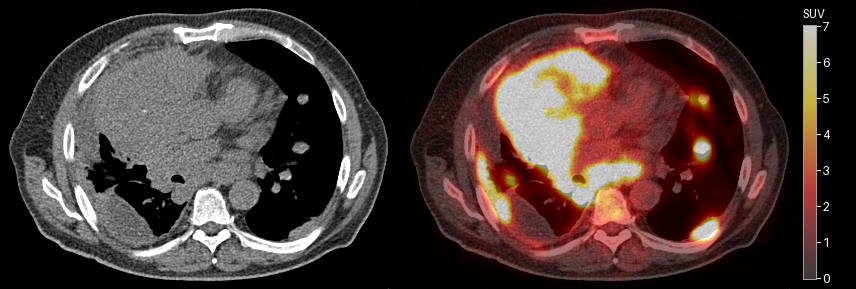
[18F]FDG PET/CT, axial view; left: CT; right: fused PET/CT.
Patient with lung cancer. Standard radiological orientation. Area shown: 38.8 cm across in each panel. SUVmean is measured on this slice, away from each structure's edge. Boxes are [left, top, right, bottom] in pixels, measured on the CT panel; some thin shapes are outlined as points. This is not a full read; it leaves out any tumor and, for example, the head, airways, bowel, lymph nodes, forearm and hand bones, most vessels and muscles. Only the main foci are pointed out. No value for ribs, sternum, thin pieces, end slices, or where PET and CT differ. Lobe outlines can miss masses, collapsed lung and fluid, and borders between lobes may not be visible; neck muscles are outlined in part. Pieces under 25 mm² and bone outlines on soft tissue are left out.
The slice passes through the chest.
Structures:
Lower lobe of the left lung: [246, 134, 341, 240]; mean SUV 0.7
Upper lobe of the left lung: outline 249,41 270,41 281,45 318,71 338,117 339,135 331,133 322,143 311,144 303,134 297,133 290,141 291,158 281,164 268,164 263,160 260,150 274,135 286,102 290,107 306,111 310,91 290,89 285,93 267,70 249,63 226,46 231,42; mean SUV 0.6
Aorta: [182, 101, 219, 136] and [229, 179, 259, 209]; mean SUV 1.9
Pulmonary trunk: [217, 76, 258, 121]; mean SUV 1.5
Pulmonary artery: [174, 141, 214, 166]; mean SUV 2.2
Left paraspinal muscles: [219, 241, 261, 264]; mean SUV 1.2
Right paraspinal muscles: [165, 242, 208, 264]; mean SUV 1.0
Left scapula: [347, 171, 364, 197]
Right scapula: outline 43,179 46,179 60,193 65,206 77,213 80,219 68,215 60,203 46,193 42,185
Sternum: [181, 26, 216, 42]
Vertebra: [192, 190, 228, 224] and [192, 233, 230, 250]; mean SUV 3.4
Right ribs: outline 103,57 105,63 102,69 81,93 78,92 78,87 86,71 and [65, 125, 73, 160] and outline 77,188 81,188 93,210 97,230 89,223 78,204 75,193 and [140, 225, 193, 255]
Left ribs: [285, 39, 313, 64] and [332, 91, 345, 123] and [337, 157, 348, 192] and outline 230,217 240,231 272,244 288,244 305,239 316,230 318,233 301,249 274,252 243,243 229,228 227,220
An area of increased uptake lies in the chest, right of the midline, next to the spine, covering [91, 46, 243, 214]; peak above the display maximum of SUV 7. Focal uptake in the chest, left of the midline, next to the lower lobe of the left lung and a left rib, at [288, 214, 319, 241]: peak above the display maximum of SUV 7. There is a focus of increased uptake in the left lung field, in or next to the upper lobe of the left lung (peak above the display maximum of SUV 7), at [291, 134, 311, 165]. Increased uptake in the chest, right of the midline, next to a right rib covers [74, 148, 111, 227] (peak above the display maximum of SUV 7). Focal uptake in the chest, right of the midline, at [100, 170, 117, 189]: SUV up to 5.8 here. A focus of increased uptake lies in the left lung field, in or next to the upper lobe of the left lung, at [285, 90, 308, 111]; SUV up to 5.4 here.